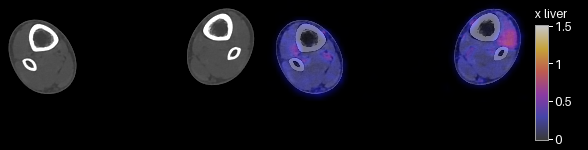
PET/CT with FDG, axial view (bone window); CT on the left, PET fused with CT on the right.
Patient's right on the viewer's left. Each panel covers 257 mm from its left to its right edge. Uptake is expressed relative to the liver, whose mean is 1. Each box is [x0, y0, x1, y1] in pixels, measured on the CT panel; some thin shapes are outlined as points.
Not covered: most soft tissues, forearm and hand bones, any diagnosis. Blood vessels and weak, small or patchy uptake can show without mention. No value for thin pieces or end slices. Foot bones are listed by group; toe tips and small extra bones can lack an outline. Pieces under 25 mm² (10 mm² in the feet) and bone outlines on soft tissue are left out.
The slice passes through the lower legs.
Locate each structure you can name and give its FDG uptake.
[{"structure": "left fibula", "location": "[227, 47, 240, 59]"}, {"structure": "right fibula", "location": "[23, 57, 36, 72]"}, {"structure": "left tibia", "location": "[203, 13, 234, 41]", "uptake": "mean uptake 0.1 times the liver's"}, {"structure": "right tibia", "location": "[28, 23, 57, 52]", "uptake": "mean uptake 0.1 times the liver's"}]